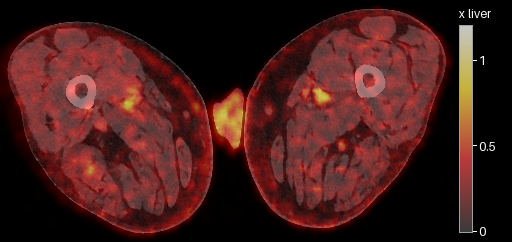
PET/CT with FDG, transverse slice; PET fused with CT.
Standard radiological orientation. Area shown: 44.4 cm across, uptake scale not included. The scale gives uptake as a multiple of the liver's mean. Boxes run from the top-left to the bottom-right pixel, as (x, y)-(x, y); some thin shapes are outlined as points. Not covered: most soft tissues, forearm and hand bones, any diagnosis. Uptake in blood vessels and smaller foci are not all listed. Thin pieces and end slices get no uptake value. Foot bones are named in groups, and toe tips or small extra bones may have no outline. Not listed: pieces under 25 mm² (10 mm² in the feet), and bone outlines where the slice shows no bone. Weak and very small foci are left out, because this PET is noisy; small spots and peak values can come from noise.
Thigh level.
Anatomy and uptake:
Left femur: (354, 63)-(385, 96); mean uptake 0.3 times the liver's
Right femur: (65, 74)-(95, 108); mean uptake 0.2 times the liver's